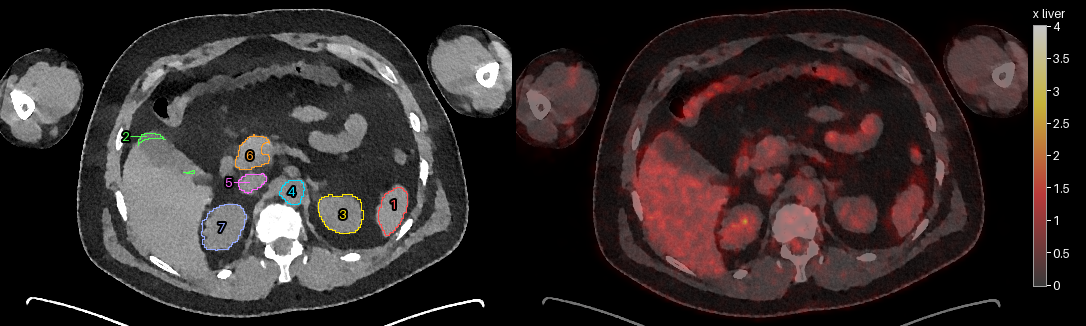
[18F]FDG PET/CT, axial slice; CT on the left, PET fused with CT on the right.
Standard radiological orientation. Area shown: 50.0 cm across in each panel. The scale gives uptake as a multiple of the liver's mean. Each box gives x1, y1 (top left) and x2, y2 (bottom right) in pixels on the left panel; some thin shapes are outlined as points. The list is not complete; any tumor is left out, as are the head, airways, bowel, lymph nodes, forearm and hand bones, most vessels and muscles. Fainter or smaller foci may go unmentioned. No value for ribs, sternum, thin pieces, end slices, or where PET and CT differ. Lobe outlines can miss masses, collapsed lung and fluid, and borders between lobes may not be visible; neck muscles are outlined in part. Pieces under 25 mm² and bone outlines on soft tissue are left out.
The slice passes through the abdomen.
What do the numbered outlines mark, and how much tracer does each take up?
1: spleen, mean uptake 0.7 times the liver's
2: gallbladder
3: left kidney
4: aorta, mean uptake 0.8 times the liver's
5: inferior vena cava, mean uptake 0.6 times the liver's
6: pancreas, mean uptake 0.7 times the liver's
7: right kidney
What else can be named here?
Left adrenal gland: x1=312 y1=182 x2=320 y2=189
Liver: x1=123 y1=139 x2=208 y2=275; here 0.9 times the whole liver's mean
Portal and splenic vein: x1=269 y1=145 x2=304 y2=158
Left deep back muscles: x1=292 y1=252 x2=360 y2=287; mean uptake 0.2 times the liver's
Right deep back muscles: x1=212 y1=262 x2=277 y2=296; mean uptake 0.2 times the liver's
Left humerus: x1=477 y1=61 x2=498 y2=86; mean uptake 0.2 times the liver's
Right humerus: x1=10 y1=88 x2=34 y2=118; mean uptake 0.2 times the liver's
Vertebrae (parts of two levels): x1=256 y1=205 x2=303 y2=253 and outline 295,253 300,253 293,256 287,266 287,272 291,279 281,281 279,279 281,266 277,261 269,258 267,254 286,257 and x1=302 y1=256 x2=307 y2=262; mean uptake 0.6 times the liver's
Right ribs: x1=117 y1=129 x2=123 y2=150 and x1=117 y1=191 x2=126 y2=221 and x1=151 y1=255 x2=179 y2=274 and x1=217 y1=269 x2=230 y2=278
Left ribs: x1=381 y1=66 x2=396 y2=82 and x1=411 y1=114 x2=419 y2=131 and x1=420 y1=160 x2=427 y2=184 and x1=397 y1=218 x2=411 y2=239 and x1=341 y1=254 x2=361 y2=261